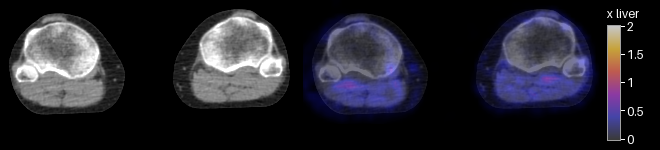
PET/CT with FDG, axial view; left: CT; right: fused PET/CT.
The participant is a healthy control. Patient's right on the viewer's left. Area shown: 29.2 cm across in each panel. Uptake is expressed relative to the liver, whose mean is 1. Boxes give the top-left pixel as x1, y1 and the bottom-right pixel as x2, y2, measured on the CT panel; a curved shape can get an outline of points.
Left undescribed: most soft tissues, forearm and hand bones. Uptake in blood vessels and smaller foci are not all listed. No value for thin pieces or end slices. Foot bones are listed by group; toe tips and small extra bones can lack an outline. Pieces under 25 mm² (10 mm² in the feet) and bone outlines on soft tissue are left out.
Level of the knees.
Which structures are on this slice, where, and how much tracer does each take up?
[{"structure": "left fibula", "location": "x1=258 y1=55 x2=281 y2=76", "uptake": "mean uptake 0.1 times the liver's"}, {"structure": "right fibula", "location": "x1=16 y1=62 x2=38 y2=81", "uptake": "mean uptake 0.1 times the liver's"}, {"structure": "left tibia", "location": "x1=200 y1=17 x2=271 y2=72", "uptake": "mean uptake 0.1 times the liver's"}, {"structure": "right tibia", "location": "x1=25 y1=22 x2=98 y2=78", "uptake": "mean uptake 0.1 times the liver's"}]